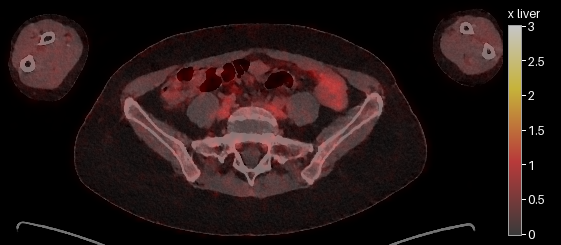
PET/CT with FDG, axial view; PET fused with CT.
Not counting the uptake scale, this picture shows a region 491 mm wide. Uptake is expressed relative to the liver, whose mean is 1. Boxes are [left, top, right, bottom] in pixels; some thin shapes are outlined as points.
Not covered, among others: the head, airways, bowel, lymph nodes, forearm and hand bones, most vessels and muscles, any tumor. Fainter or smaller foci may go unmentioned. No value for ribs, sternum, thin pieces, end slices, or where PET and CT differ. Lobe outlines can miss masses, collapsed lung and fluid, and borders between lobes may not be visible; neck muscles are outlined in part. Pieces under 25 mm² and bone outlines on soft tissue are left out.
Level of the iliac crests.
[{"structure": "left iliac artery", "location": "[272, 98, 284, 106]"}, {"structure": "right iliac artery", "location": "[225, 93, 234, 103]"}, {"structure": "left iliac vein", "location": "[259, 101, 284, 117]"}, {"structure": "right iliac vein", "location": "[219, 102, 230, 118]"}, {"structure": "left deep back muscles", "location": "[257, 170, 299, 195]", "uptake": "mean uptake 0.2 times the liver's"}, {"structure": "right deep back muscles", "location": "[202, 164, 245, 194]", "uptake": "mean uptake 0.2 times the liver's"}, {"structure": "left gluteus medius", "location": "outline 366,122 373,124 367,137 330,169 326,169 326,159 332,151", "uptake": "mean uptake 0.2 times the liver's"}, {"structure": "right gluteus medius", "location": "outline 132,124 144,128 168,148 178,162 178,167 172,167 162,155 138,138 132,130", "uptake": "mean uptake 0.2 times the liver's"}, {"structure": "left psoas", "location": "[285, 93, 316, 123]", "uptake": "mean uptake 0.2 times the liver's"}, {"structure": "left iliacus", "location": "outline 357,105 358,109 344,126 327,137 320,137 323,127"}, {"structure": "right psoas", "location": "[188, 94, 219, 126]", "uptake": "mean uptake 0.2 times the liver's"}, {"structure": "right iliacus", "location": "[155, 119, 179, 137]"}, {"structure": "left ilium", "location": "outline 373,90 383,98 380,114 342,140 326,156 314,183 307,186 301,172 312,162 318,147 355,117", "uptake": "mean uptake 0.4 times the liver's"}, {"structure": "right ilium", "location": "outline 129,95 163,132 183,144 200,172 192,185 184,177 174,153 148,129 124,115 123,101", "uptake": "mean uptake 0.3 times the liver's"}, {"structure": "sacrum", "location": "[190, 130, 312, 185]", "uptake": "mean uptake 0.3 times the liver's"}, {"structure": "vertebra", "location": "[230, 107, 274, 122]"}]